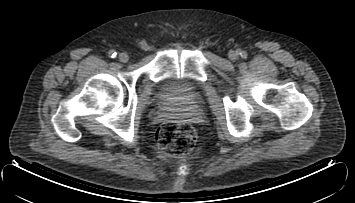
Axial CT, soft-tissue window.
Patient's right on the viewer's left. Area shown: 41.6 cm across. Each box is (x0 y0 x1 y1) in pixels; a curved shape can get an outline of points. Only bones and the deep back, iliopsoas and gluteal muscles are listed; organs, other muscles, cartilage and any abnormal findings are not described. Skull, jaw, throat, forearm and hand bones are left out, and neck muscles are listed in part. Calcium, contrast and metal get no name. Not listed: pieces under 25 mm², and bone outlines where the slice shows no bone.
Pelvic level.
| Structure | Location |
|---|---|
| left ischium | (223 96 252 137) |
| left pubic bone | (180 50 206 80) |
| right acetabulum, ischium and pubic bone | outline 168,50 176,52 178,74 157,81 149,78 145,72 139,75 134,88 136,103 133,136 132,141 127,141 100,123 97,118 127,105 129,92 118,77 120,72 137,70 153,60 159,52 |
| coccyx or lowest sacrum | (180 166 185 173) |
| left femur | (250 80 312 129) |
| right femur | (52 73 123 141) |
| left gluteus maximus | (202 131 314 176) |
| right gluteus maximus | (41 139 158 180) |
| left iliopsoas | (250 55 277 77) |
| right iliopsoas | (79 56 107 72) |